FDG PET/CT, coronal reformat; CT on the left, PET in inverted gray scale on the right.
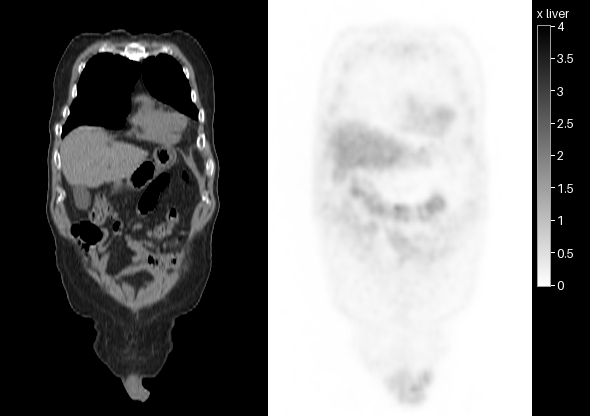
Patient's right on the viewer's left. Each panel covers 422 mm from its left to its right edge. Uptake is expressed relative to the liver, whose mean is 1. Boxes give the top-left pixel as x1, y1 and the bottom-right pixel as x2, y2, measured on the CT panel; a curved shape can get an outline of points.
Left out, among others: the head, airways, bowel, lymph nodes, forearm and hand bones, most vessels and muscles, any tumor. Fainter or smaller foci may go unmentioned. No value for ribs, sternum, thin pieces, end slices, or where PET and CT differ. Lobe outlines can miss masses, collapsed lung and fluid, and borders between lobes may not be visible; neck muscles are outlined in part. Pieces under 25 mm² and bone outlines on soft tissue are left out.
The plane lies in the front part of the trunk.
Gallbladder x1=73 y1=185 x2=90 y2=209: mean uptake 0.6 times the liver's. Liver, x1=60 y1=125 x2=146 y2=187, mean uptake on this slice 0.9 times the whole liver's mean. Right middle lobe, x1=62 y1=94 x2=129 y2=133, mean uptake 0.2 times the liver's. Left upper lobe x1=143 y1=53 x2=197 y2=118: mean uptake 0.2 times the liver's. Right upper lobe, x1=77 y1=53 x2=140 y2=96, mean uptake 0.1 times the liver's. Stomach, x1=125 y1=147 x2=176 y2=190 and x1=113 y1=178 x2=123 y2=190, mean uptake 0.3 times the liver's. Myocardium: x1=168 y1=113 x2=186 y2=130. Right ventricle x1=132 y1=97 x2=177 y2=143: mean uptake 0.6 times the liver's. Sternum: x1=124 y1=44 x2=145 y2=58. Right ribs: x1=78 y1=63 x2=84 y2=71 and x1=73 y1=88 x2=76 y2=96 and x1=63 y1=109 x2=69 y2=118 and x1=56 y1=125 x2=61 y2=133 and x1=54 y1=153 x2=59 y2=165. Left ribs: x1=183 y1=69 x2=187 y2=77 and x1=191 y1=91 x2=195 y2=102 and x1=199 y1=109 x2=203 y2=121 and x1=197 y1=134 x2=204 y2=149 and x1=207 y1=160 x2=212 y2=171.